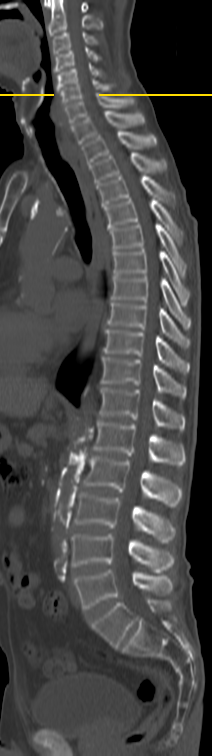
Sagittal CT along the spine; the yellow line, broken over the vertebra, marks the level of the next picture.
The line runs through the body of C6.
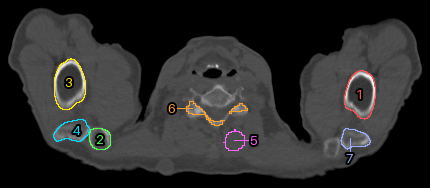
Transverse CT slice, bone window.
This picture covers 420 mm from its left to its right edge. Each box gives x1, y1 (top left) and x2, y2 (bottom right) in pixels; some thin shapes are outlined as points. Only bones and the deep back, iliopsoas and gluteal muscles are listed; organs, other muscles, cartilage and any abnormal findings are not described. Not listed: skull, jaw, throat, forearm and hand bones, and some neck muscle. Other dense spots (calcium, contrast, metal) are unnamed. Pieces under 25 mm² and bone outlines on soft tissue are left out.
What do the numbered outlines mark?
1: left humerus
2: right clavicle
3: right humerus
4: right scapula
5: left deep back muscles (part)
6: C7 vertebra
7: left scapula
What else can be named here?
C6 vertebra: x1=183 y1=85 x2=244 y2=107 and x1=232 y1=111 x2=247 y2=116
Left clavicle: x1=324 y1=139 x2=340 y2=155
Right deep back muscles (part): x1=179 y1=128 x2=205 y2=148